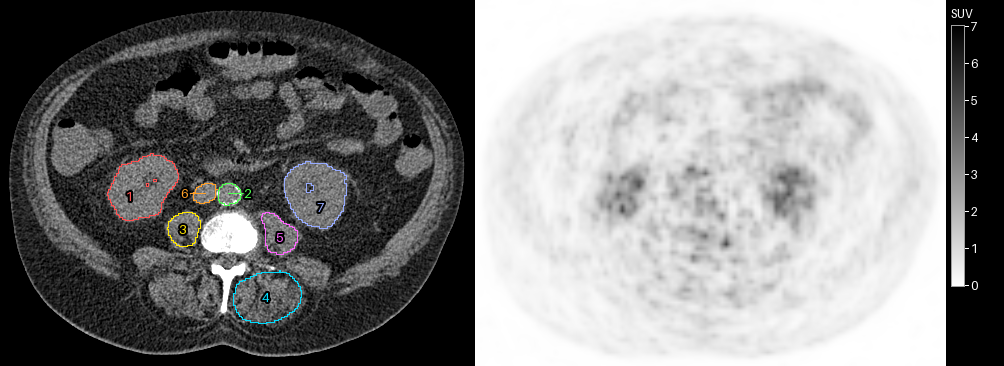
[18F]FDG PET/CT, axial view; CT on the left, PET in inverted gray scale on the right.
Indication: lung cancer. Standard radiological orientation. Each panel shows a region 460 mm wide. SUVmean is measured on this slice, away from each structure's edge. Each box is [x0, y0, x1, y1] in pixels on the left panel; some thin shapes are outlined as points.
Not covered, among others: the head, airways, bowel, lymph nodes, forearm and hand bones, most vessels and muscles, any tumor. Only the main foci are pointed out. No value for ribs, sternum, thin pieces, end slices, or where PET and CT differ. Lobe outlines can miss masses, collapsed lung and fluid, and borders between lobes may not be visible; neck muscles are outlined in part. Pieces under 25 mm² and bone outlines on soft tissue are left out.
Abdomen.
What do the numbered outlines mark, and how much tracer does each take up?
1: right kidney, SUVmean 2.1
2: aorta, SUVmean 2.1
3: right psoas, SUVmean 1.3
4: left deep back muscles, SUVmean 1.0
5: left psoas, SUVmean 1.0
6: inferior vena cava, SUVmean 2.0
7: left kidney, SUVmean 2.7
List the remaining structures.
Right deep back muscles: [153, 270, 220, 317]; SUVmean 1.0
Vertebra: [201, 213, 257, 252] and outline 213,266 220,266 225,270 243,266 244,269 241,274 236,274 230,280 226,309 223,312 221,306 224,299 224,281 220,274 211,271; SUVmean 1.6
Increased uptake in or close to the left kidney lies at [300, 196, 305, 208], [304, 176, 311, 181] and [307, 191, 315, 199]; highest among them: peak SUV 4.7 in this picture. Increased uptake in or close to the right kidney lies at [160, 180, 165, 187]; peak SUV 4.6 in this picture.